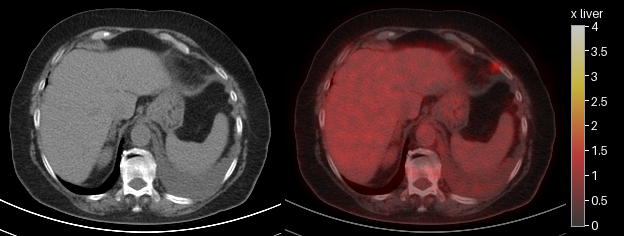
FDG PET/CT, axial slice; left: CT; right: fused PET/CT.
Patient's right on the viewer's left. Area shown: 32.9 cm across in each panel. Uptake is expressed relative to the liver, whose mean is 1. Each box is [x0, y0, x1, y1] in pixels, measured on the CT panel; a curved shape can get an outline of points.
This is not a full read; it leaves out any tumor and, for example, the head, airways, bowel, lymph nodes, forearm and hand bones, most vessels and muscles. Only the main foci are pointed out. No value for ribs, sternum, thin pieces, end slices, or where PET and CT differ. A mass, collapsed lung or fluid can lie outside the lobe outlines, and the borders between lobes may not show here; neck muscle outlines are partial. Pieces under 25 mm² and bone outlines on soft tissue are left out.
Level of the lung bases and upper abdomen.
| Structure | Location | Uptake |
|---|---|---|
| right adrenal gland | [108, 123, 114, 139] | - |
| right kidney | [99, 149, 109, 167] | - |
| liver | [41, 48, 171, 182] | mean uptake on this slice 1.0 times the whole liver's mean |
| right lower lobe | outline 119,149 118,173 107,189 100,193 82,194 76,193 63,184 66,182 89,190 102,186 114,171 | - |
| spleen | [165, 113, 227, 172] | mean uptake 0.8 times the liver's |
| stomach | [147, 90, 184, 130] | mean uptake 0.8 times the liver's |
| aorta | [131, 123, 150, 145] | mean uptake 0.9 times the liver's |
| inferior vena cava | [112, 106, 125, 121] | - |
| left deep back muscles | [141, 198, 174, 213] | mean uptake 0.3 times the liver's |
| right deep back muscles | [90, 198, 132, 210] | mean uptake 0.4 times the liver's |
| vertebrae (parts of three levels) | [129, 149, 148, 155] and [116, 160, 159, 200] and [134, 207, 139, 211] | - |
| right ribs | [39, 80, 44, 89] and [34, 110, 38, 127] and [43, 156, 55, 178] and [88, 195, 104, 199] | - |
| left ribs | [215, 68, 226, 78] and [231, 91, 236, 100] and [237, 117, 241, 132] and [224, 159, 236, 179] and [165, 195, 191, 203] | - |